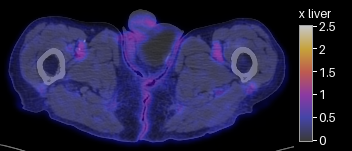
PET/CT with FDG, transverse slice; PET fused with CT.
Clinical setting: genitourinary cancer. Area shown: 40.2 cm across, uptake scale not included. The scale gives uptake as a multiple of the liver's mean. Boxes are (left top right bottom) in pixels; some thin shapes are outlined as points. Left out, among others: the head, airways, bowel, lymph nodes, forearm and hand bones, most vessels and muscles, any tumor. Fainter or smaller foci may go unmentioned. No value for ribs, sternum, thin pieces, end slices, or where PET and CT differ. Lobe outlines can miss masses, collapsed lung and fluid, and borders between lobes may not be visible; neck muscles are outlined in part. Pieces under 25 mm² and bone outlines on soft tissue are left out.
Upper thighs.
On this slice:
Left gluteus maximus: (167 84 243 130); mean uptake 0.3 times the liver's
Right gluteus maximus: (46 87 119 129); mean uptake 0.3 times the liver's
Left femur: (231 46 257 82); mean uptake 0.2 times the liver's
Right femur: (37 48 64 85); mean uptake 0.2 times the liver's